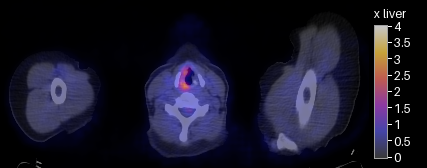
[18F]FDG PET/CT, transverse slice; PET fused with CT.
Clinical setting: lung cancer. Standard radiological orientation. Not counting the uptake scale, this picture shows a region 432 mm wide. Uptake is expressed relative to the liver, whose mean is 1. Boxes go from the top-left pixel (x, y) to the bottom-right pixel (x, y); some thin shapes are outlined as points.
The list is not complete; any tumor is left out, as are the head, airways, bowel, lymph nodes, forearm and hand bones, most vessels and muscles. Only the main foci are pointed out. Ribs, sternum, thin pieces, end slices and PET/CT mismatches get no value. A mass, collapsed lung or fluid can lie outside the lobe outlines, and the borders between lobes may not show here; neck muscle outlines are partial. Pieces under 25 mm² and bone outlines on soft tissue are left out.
Middle of the neck.
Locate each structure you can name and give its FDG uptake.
Left deep back muscles (part): (191, 124) to (204, 136). Right deep back muscles (part): (165, 124) to (175, 134). The left humerus is at (297, 71) to (316, 125), mean uptake 0.3 times the liver's. Right humerus (51, 78) to (65, 103): mean uptake 0.3 times the liver's. Left scapula at (278, 136) to (294, 148). Cervical vertebrae (parts of two levels) at (182, 93) to (192, 99) and outline (193, 97) (198, 106) (207, 105) (207, 109) (189, 123) (186, 139) (183, 141) (180, 139) (183, 125) (175, 115) (165, 109) (165, 105) (173, 106) (177, 98) (187, 102).
There is a focus of increased uptake in the middle of the neck, near the midline, in front of the spine (peak uptake 2.6 times the liver's mean), at (179, 67) to (189, 90).